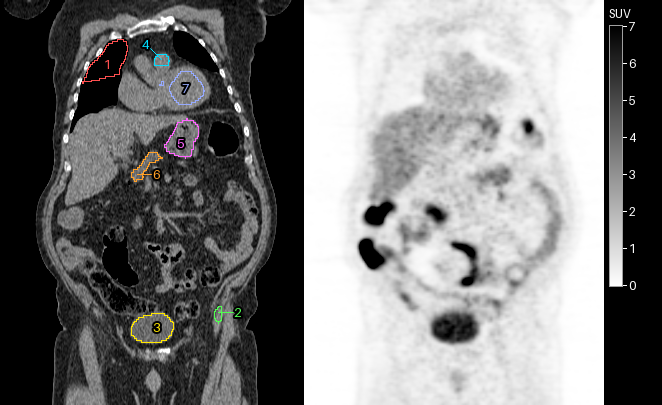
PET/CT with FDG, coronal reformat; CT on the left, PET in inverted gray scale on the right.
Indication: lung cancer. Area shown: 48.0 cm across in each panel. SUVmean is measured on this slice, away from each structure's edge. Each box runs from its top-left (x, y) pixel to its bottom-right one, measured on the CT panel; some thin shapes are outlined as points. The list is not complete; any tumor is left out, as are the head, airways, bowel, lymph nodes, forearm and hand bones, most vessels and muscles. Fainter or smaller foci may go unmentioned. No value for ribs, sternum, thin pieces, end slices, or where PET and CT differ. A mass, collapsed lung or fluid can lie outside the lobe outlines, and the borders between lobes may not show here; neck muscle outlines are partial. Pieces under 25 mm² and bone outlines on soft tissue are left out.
The plane lies in the middle of the trunk.
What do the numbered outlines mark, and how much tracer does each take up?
1: right upper lobe, SUVmean 0.5
2: left iliopsoas
3: urinary bladder, peak above SUV 7, the top of the scale
4: pulmonary artery, SUVmean 2.0
5: stomach, SUVmean 2.5; within 1 cm of its outline or inside it: peak SUV 4.5 in this picture
6: pancreas, SUVmean 1.5
7: left ventricle, SUVmean 1.9
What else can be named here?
Liver: (65, 109) to (185, 205); SUVmean 2.8
Right lower lobe: (70, 118) to (78, 130)
Right middle lobe: (73, 75) to (120, 117); SUVmean 0.4
Left upper lobe: (173, 32) to (217, 70); SUVmean 0.4
Myocardium: (159, 66) to (210, 110); SUVmean 1.6
Right atrium: (117, 69) to (152, 111); SUVmean 2.0
Right ventricle: (152, 88) to (167, 111); SUVmean 2.4
Right ventricular outflow tract at its junction with the pulmonary artery: (155, 66) to (169, 74)
Aorta: (134, 56) to (156, 85); SUVmean 1.5
Portal and splenic vein: (109, 139) to (133, 158); SUVmean 2.0
Sternum: (128, 17) to (164, 36)
Right ribs: (111, 34) to (114, 38) and (97, 49) to (101, 55) and (84, 62) to (88, 70) and (77, 79) to (81, 85) and (74, 94) to (77, 102) and (70, 111) to (73, 119) and (64, 135) to (67, 141) and (65, 161) to (69, 170)
Left ribs: (175, 26) to (185, 31) and (198, 39) to (203, 46) and (210, 54) to (215, 61) and (220, 69) to (224, 78) and (227, 86) to (231, 95) and (235, 103) to (240, 111) and (244, 127) to (247, 136) and (248, 154) to (251, 160)
Focal uptake in the lower chest or upper abdomen, left of the midline, at (219, 120) to (229, 134): peak above SUV 7, the top of the scale.
There is increased uptake outside the named organs at (54, 238) to (88, 269), (121, 204) to (141, 222), (98, 294) to (103, 301) and (207, 281) to (212, 284) (highest among them: peak above SUV 7, the top of the scale). Uptake is also increased at (147, 242) to (176, 286) and (59, 199) to (90, 226) (highest among them: peak above SUV 7, the top of the scale).